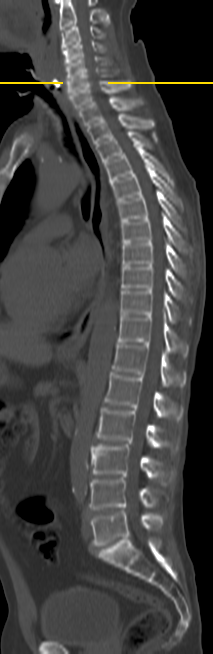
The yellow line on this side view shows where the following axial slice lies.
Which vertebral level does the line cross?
The slice is at C6.
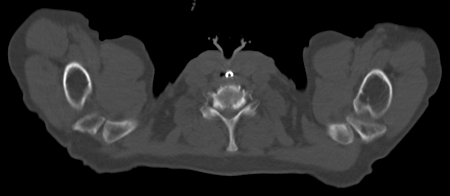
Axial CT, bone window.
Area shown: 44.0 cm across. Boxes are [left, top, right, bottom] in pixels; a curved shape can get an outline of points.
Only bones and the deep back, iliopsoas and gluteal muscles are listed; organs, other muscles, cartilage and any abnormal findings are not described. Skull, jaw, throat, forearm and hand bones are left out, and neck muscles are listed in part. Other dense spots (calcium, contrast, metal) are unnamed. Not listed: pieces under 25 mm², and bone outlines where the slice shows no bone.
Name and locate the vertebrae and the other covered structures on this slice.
The C6 vertebra is at [206, 85, 251, 109] and [204, 114, 215, 118]. Part of C7 at outline 255,100 258,104 255,112 241,113 232,128 237,149 227,149 230,144 229,128 220,116 211,113 202,115 202,105 206,104 222,117 231,119. The left clavicle is at [328, 123, 353, 143]. Right clavicle: [102, 119, 135, 142]. The left humerus is at [353, 67, 391, 119]. Right humerus: [63, 60, 91, 108]. Left scapula at [346, 111, 384, 141]. Right scapula at [74, 113, 105, 133]. Left deep back muscles (part): [239, 122, 268, 150]. Right deep back muscles (part) at [190, 122, 223, 149].